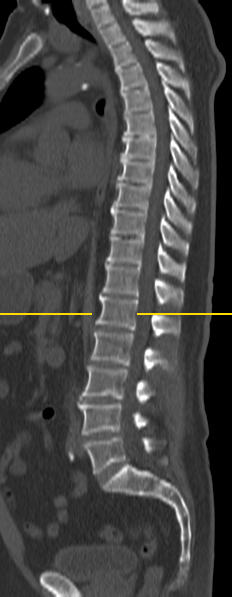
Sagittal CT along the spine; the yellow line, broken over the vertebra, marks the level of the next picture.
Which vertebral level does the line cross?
The line crosses the L1 vertebral body.
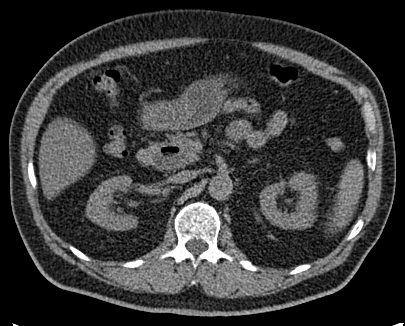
Axial CT, soft-tissue window.
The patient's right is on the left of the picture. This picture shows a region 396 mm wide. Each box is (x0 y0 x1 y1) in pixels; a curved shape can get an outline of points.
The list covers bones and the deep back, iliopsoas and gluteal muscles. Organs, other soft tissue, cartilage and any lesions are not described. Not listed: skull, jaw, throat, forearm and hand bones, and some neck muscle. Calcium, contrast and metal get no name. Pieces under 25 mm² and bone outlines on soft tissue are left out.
L1 vertebra at (161 202 231 261). Left 9th rib: (367 150 374 169). Left 10th rib at (349 219 362 238). The left 11th rib is at (292 264 309 274). The left 12th rib is at (241 261 255 271). Right 10th rib at (29 162 35 186). The right 11th rib is at (70 247 88 260). Right 12th rib at (124 261 142 266). The left deep back muscles are at (200 261 275 295). Right deep back muscles: (110 261 189 291). Right psoas at (166 227 172 241).